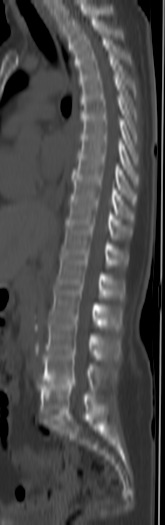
CT, side view through the middle of the spine, bone window.
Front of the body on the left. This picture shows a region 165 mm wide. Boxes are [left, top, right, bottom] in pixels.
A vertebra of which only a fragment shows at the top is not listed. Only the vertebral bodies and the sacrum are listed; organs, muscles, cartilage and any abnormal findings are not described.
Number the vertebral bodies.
Vertebral levels from the top down:
C7: [51, 0, 61, 9] (cut by the top edge)
T1: [57, 14, 70, 26]
T2: [67, 28, 83, 44]
T3: [73, 45, 93, 59]
T4: [80, 60, 98, 79]
T5: [82, 80, 102, 99]
T6: [83, 100, 105, 119]
T7: [83, 120, 105, 136]
T8: [82, 140, 105, 155]
T9: [77, 160, 103, 179]
T10: [74, 180, 98, 200]
T11: [68, 205, 96, 224]
T12: [62, 230, 91, 254]
L1: [57, 260, 86, 284]
L2: [53, 290, 80, 319]
L3: [48, 325, 76, 349]
L4: [44, 355, 74, 381]
L5: [41, 384, 70, 409]
Sacrum and coccyx: [44, 410, 132, 509]